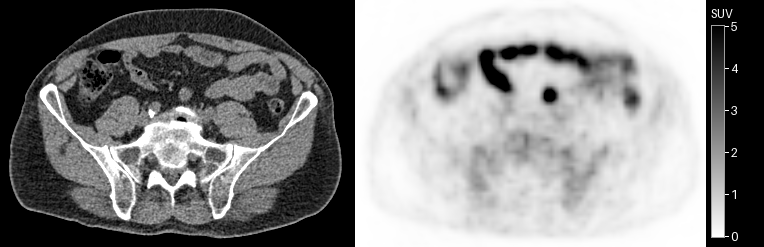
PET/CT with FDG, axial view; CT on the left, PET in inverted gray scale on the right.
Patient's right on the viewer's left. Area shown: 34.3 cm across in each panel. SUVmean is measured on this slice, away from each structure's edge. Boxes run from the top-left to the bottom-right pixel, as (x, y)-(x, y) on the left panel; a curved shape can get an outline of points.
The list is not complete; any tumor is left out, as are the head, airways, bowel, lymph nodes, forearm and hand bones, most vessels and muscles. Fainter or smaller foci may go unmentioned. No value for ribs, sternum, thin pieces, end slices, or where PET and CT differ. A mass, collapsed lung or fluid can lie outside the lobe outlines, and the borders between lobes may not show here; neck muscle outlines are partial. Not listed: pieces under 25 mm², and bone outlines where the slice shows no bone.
Pelvis.
| Structure | Location | Uptake |
|---|---|---|
| left iliac artery | (206, 108)-(212, 116) | - |
| right iliac artery | (147, 102)-(160, 114) | - |
| left iliac vein | (193, 108)-(208, 124) | - |
| right iliac vein | (136, 112)-(148, 127) | - |
| left deep back muscles | (176, 191)-(206, 222) | SUVmean about 0.7 |
| right deep back muscles | (135, 189)-(166, 221) | SUVmean about 0.8 |
| left gluteus maximus | (235, 188)-(277, 216) | SUVmean about 0.5 |
| right gluteus maximus | (67, 186)-(108, 214) | SUVmean about 0.4 |
| left gluteus medius | (240, 115)-(312, 188) | SUVmean about 0.5 |
| right gluteus medius | (39, 106)-(108, 188) | SUVmean about 0.5 |
| left iliopsoas | (213, 102)-(294, 144) | SUVmean about 0.7 |
| right iliopsoas | (67, 98)-(139, 144) | SUVmean about 0.7 |
| left ilium | outline (305, 91) (316, 97) (315, 106) (241, 171) (233, 183) (229, 209) (221, 218) (214, 218) (208, 199) (211, 180) (230, 166) (234, 147) (259, 148) (278, 136) (290, 121) | SUVmean about 1.5 |
| right ilium | outline (48, 84) (55, 85) (67, 123) (93, 147) (106, 145) (110, 158) (129, 174) (135, 196) (129, 218) (122, 219) (113, 209) (110, 182) (95, 157) (45, 106) (39, 91) | SUVmean about 1.3 |
| sacrum | (110, 120)-(232, 184) and outline (187, 168) (195, 174) (196, 184) (193, 187) (189, 184) (179, 185) (172, 193) (172, 204) (170, 193) (160, 184) (147, 187) (148, 177) (153, 171) (157, 171) (167, 185) (173, 186) | SUVmean about 1.7 |
| vertebra | (177, 108)-(189, 112) | - |
There is also increased uptake at (124, 50)-(155, 91), (191, 46)-(233, 67) and (189, 88)-(201, 101) (brightest of these: peak over SUV 5, where the scale ends), outside the named organs. Uptake is also increased at (144, 45)-(182, 59) (peak over SUV 5, where the scale ends).